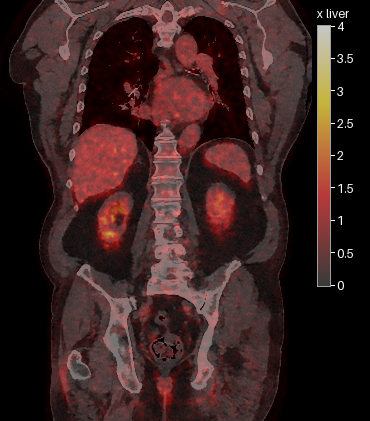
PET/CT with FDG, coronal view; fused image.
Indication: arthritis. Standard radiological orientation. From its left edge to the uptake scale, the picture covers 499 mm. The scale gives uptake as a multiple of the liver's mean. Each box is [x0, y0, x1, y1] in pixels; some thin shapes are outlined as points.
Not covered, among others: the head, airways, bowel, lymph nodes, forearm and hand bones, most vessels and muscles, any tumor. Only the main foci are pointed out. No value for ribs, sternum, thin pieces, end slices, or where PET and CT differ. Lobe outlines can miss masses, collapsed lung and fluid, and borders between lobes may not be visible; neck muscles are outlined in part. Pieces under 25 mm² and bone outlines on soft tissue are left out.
The plane lies in the back part of the trunk.
Right adrenal gland: [136, 157, 139, 161]. The left kidney is at [206, 182, 234, 221]. Right kidney at [97, 190, 132, 240]. The liver is at [73, 124, 137, 201], mean uptake on this slice 1.1 times the whole liver's mean. The left lower lobe is at [196, 72, 251, 145], mean uptake 0.2 times the liver's. Right lower lobe, [79, 61, 157, 149], mean uptake 0.2 times the liver's. Left upper lobe [184, 15, 239, 74]: mean uptake 0.3 times the liver's. The right upper lobe is at [89, 16, 156, 81], mean uptake 0.3 times the liver's. Spleen, [206, 142, 249, 180], mean uptake 0.8 times the liver's. The left atrium is at [172, 84, 199, 114], mean uptake 0.9 times the liver's. Aorta, [175, 34, 196, 65] and [179, 124, 200, 145], mean uptake 0.8 times the liver's. Pulmonary artery at [194, 54, 206, 63]. Left deep back muscles [171, 0, 190, 8]: mean uptake 0.4 times the liver's. Right deep back muscles: [141, 0, 161, 6]. Left gluteus maximus, [214, 321, 266, 420], mean uptake 0.3 times the liver's. Right gluteus maximus [74, 392, 93, 420]: mean uptake 0.2 times the liver's. Left gluteus medius [222, 269, 255, 340]: mean uptake 0.2 times the liver's. Right gluteus medius [63, 279, 93, 350]: mean uptake 0.2 times the liver's. The right gluteus minimus is at [90, 294, 109, 349], mean uptake 0.2 times the liver's. Left psoas: outline 183,192 189,201 189,208 196,227 194,241 191,235 190,225 188,224 188,214 186,213 188,207 185,204. The left iliacus is at [210, 274, 218, 284]. Right psoas, [132, 194, 150, 261], mean uptake 0.2 times the liver's. Right iliopsoas [96, 275, 129, 296]: mean uptake 0.2 times the liver's. Left ilium and ischium, outline 232,261 239,261 240,264 229,276 218,297 217,320 213,325 211,344 205,355 213,369 203,388 193,388 191,382 197,375 197,351 199,350 202,336 209,325 200,310 204,305 206,292 213,290 214,287 221,283 224,279 225,269, mean uptake 0.4 times the liver's. Right ilium, acetabulum and ischium outline 86,264 90,267 93,279 108,294 118,299 123,299 124,297 128,299 130,310 126,316 126,329 128,330 135,378 140,382 140,389 137,393 132,391 131,393 122,386 116,373 117,362 115,356 104,341 105,332 110,321 110,302 87,280 83,279 81,275 77,275 80,267: mean uptake 0.3 times the liver's. Sacrum [146, 280, 205, 310] and [132, 297, 135, 301]: mean uptake 0.4 times the liver's. The right femur is at [67, 350, 90, 378], mean uptake 0.2 times the liver's. The left scapula is at outline 266,0 274,0 272,2 272,3 270,4 268,4 267,5 264,5 262,6 261,8 260,8 256,12 256,16 258,19 258,21 259,23 263,27 263,30 265,31 265,40 263,41 263,48 266,50 268,50 268,51 270,52 270,54 271,55 271,63 268,65 267,68 264,68 264,61 263,60 263,56 262,55 262,46 263,45 263,41 264,40 264,34 263,33 263,30 261,28 261,27 259,25 258,25 257,23 257,17 255,16 255,14 253,13 253,12 251,10 247,8 246,6 243,6 242,5 239,5 238,4 231,4 230,3 228,4 225,4 224,3 224,1 228,1 229,2 234,2 235,4 242,4 247,7 251,7 252,9 257,9 258,7 260,7 264,3 264,2 266,1, mean uptake 0.5 times the liver's. The right scapula is at outline 56,0 64,0 74,12 86,11 77,15 68,27 67,59 62,58 58,49 65,44 66,29 72,19 71,15 and [88, 7, 95, 10], mean uptake 0.3 times the liver's. The vertebrae (parts of 12 levels) are at [160, 1, 172, 10] and outline 143,5 149,5 162,11 160,19 165,24 173,19 172,11 178,12 186,6 191,6 192,8 187,15 181,15 174,21 178,25 175,29 172,26 159,26 157,28 155,24 158,20 153,14 146,14 and [157, 29, 174, 43] and [159, 42, 170, 46] and [155, 124, 173, 139] and [154, 141, 180, 156] and [152, 160, 182, 178] and [151, 182, 181, 200] and [152, 202, 180, 223] and [153, 225, 168, 244] and [174, 226, 182, 235] and [155, 245, 184, 264] and [150, 264, 193, 280], mean uptake 0.5 times the liver's. The right ribs are at [115, 6, 144, 19] and [152, 26, 154, 29] and [94, 31, 102, 38] and [85, 49, 91, 56] and [82, 66, 86, 74] and [79, 84, 84, 91] and [77, 101, 83, 111] and [73, 122, 79, 133] and [69, 149, 74, 160] and [66, 180, 71, 188] and [74, 205, 76, 210]. Left ribs: [225, 20, 232, 26] and [178, 26, 179, 31] and [235, 35, 242, 43] and [239, 51, 245, 58] and [241, 66, 248, 75] and [243, 86, 249, 95] and [246, 107, 251, 119] and [252, 132, 257, 143] and [256, 165, 262, 174] and [261, 194, 265, 200].
On PET there is increased uptake at [105, 231, 114, 236], [111, 215, 113, 220] and [117, 207, 121, 210], in or next to the right kidney (highest among them: peak uptake 2.7 times the liver's mean).